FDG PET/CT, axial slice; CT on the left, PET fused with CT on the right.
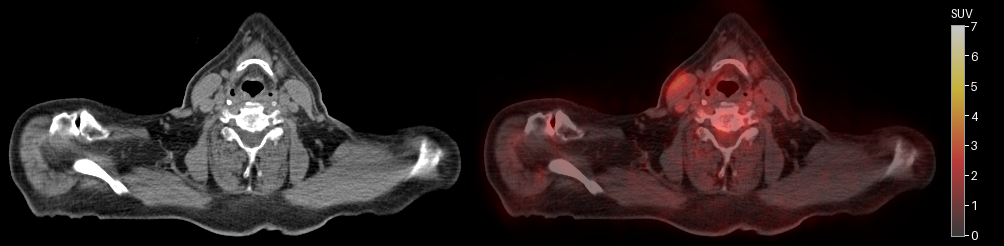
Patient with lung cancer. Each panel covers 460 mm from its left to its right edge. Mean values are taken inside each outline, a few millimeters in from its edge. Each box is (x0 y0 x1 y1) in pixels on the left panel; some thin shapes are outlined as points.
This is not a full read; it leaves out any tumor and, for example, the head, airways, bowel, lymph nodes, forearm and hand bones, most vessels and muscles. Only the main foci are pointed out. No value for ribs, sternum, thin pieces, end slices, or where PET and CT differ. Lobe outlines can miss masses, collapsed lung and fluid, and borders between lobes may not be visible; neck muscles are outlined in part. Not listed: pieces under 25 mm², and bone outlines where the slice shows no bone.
The slice passes through the middle of the neck.
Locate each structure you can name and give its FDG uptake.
Left deep back muscles (part), (259 149 281 183), SUVmean about 0.9. Right deep back muscles (part) (213 150 238 183): SUVmean about 0.9. Right clavicle, (79 111 108 139), SUVmean about 0.7. Left scapula at (408 144 440 177). Right scapula, (48 114 81 154) and outline 82,158 94,161 126,191 119,193 104,179 74,170 73,163, SUVmean about 0.7. Cervical vertebrae (parts of two levels) (220 106 282 130) and (222 126 242 147) and (246 128 281 164): SUVmean about 1.9.